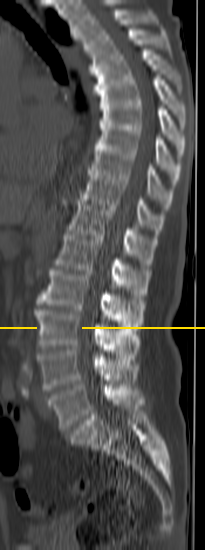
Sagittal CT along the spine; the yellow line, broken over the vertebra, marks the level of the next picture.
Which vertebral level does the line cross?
The line runs through the body of L3.
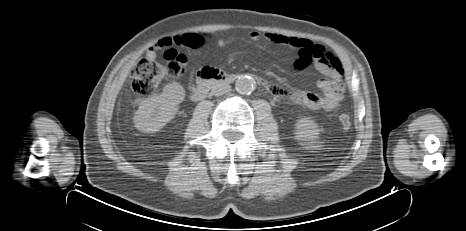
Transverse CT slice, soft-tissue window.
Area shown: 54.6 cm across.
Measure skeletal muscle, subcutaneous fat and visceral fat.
Skeletal muscle: 142 cm², mean density 18 HU
Visceral fat: 193 cm², mean density -86 HU
Subcutaneous fat: 167 cm²